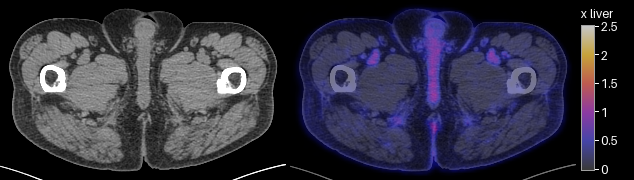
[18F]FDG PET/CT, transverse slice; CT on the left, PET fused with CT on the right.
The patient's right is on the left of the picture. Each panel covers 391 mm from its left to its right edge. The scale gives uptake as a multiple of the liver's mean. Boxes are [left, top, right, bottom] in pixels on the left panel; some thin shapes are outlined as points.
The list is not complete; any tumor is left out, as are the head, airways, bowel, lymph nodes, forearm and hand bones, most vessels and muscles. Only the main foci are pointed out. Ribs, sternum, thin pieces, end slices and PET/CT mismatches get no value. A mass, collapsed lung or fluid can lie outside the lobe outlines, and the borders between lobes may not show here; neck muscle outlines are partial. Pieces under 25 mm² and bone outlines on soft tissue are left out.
Level of the upper thighs, below the pelvic bones.
Anatomy and uptake:
Left gluteus maximus: [167, 103, 254, 155]; mean uptake 0.2 times the liver's
Right gluteus maximus: [34, 106, 119, 160]; mean uptake 0.2 times the liver's
Left femur: [217, 67, 246, 93]; mean uptake 0.2 times the liver's
Right femur: [40, 65, 65, 92]; mean uptake 0.2 times the liver's